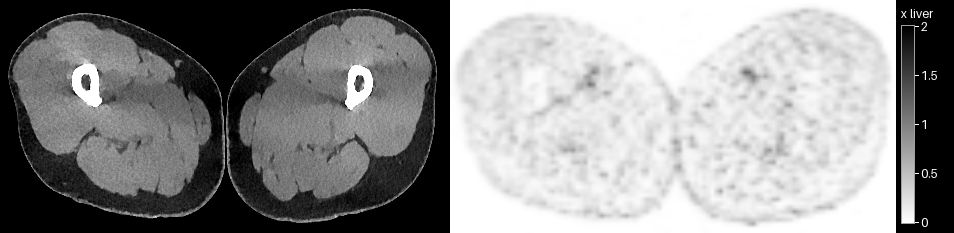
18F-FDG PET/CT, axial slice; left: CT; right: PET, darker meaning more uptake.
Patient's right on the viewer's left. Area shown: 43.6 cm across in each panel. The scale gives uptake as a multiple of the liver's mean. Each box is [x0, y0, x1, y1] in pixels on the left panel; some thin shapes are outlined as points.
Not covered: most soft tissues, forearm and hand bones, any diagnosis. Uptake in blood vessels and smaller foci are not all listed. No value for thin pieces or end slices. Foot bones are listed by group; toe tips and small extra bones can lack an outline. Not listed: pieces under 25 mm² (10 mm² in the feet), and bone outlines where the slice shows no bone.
Thighs.
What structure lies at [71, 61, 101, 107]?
Right femur, about 0.1 x liver.
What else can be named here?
Left femur: [346, 63, 373, 108]; about 0.1 x liver